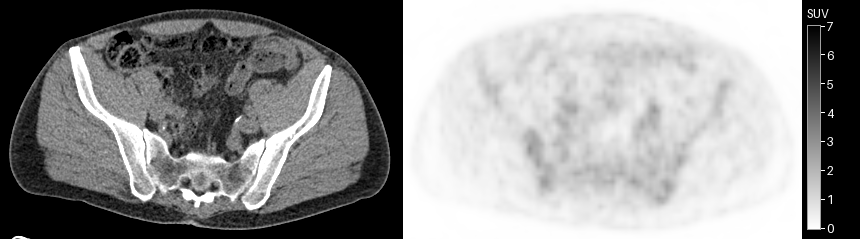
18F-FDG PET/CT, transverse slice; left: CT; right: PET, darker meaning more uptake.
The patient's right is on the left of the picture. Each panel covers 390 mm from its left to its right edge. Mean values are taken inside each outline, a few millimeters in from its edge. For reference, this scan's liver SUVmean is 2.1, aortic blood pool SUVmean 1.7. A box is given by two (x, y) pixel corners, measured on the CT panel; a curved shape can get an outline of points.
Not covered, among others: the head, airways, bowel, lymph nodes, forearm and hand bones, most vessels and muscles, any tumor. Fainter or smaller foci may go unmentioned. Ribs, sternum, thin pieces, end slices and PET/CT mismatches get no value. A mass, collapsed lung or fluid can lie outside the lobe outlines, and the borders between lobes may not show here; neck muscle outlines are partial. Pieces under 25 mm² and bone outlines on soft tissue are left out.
The slice passes through the pelvis.
| Structure | Location | Uptake |
|---|---|---|
| left iliac artery | (246, 107)-(255, 115) | - |
| right iliac artery | (156, 96)-(175, 112) | - |
| left iliac vein | (240, 116)-(258, 132) | SUVmean about 1.9, similar to the liver |
| right iliac vein | (150, 106)-(165, 120) | - |
| left deep back muscles | (205, 201)-(232, 212) | - |
| right deep back muscles | (160, 193)-(190, 211) | SUVmean about 0.7 |
| left gluteus maximus | (270, 170)-(356, 209) | SUVmean about 0.5 |
| right gluteus maximus | (45, 153)-(127, 199) | SUVmean about 0.5 |
| left gluteus medius | (279, 87)-(364, 182) | SUVmean about 0.6 |
| right gluteus medius | (39, 76)-(122, 171) | SUVmean about 0.6 |
| left gluteus minimus | outline (333, 75) (346, 81) (346, 92) (332, 120) (305, 137) (303, 135) (322, 114) | SUVmean about 0.7 |
| right gluteus minimus | outline (65, 59) (79, 100) (102, 125) (80, 117) (65, 102) (59, 80) (60, 64) | SUVmean about 0.6 |
| left iliopsoas | (250, 59)-(322, 132) | SUVmean about 0.8 |
| right iliopsoas | (88, 56)-(159, 122) | SUVmean about 0.8 |
| left ilium | outline (325, 66) (330, 67) (330, 77) (318, 120) (290, 144) (267, 199) (256, 208) (246, 208) (243, 196) (256, 180) (259, 161) (265, 151) (263, 144) (295, 123) (305, 111) (311, 90) | SUVmean about 1.6 |
| right ilium | outline (76, 46) (84, 59) (96, 97) (111, 112) (142, 132) (145, 166) (153, 183) (149, 199) (143, 200) (134, 194) (116, 135) (104, 120) (86, 108) (80, 98) (69, 55) (69, 49) | SUVmean about 1.7 |
| sacrum | (145, 133)-(262, 206) | SUVmean about 1.7 |